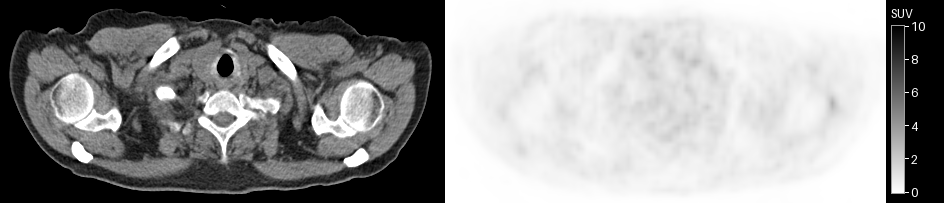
FDG PET/CT, axial slice; CT on the left, PET in inverted gray scale on the right.
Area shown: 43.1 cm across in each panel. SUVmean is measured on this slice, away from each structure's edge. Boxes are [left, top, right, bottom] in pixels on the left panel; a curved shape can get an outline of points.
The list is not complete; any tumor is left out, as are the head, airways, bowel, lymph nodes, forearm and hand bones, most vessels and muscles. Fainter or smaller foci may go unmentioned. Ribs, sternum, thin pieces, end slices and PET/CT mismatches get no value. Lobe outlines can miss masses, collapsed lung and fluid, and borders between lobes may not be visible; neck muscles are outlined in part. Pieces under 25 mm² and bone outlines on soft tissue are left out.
Lower neck and top of the chest.
The left thyroid lobe is at [242, 64, 247, 82]. Right thyroid lobe at [199, 65, 209, 81]. The left deep back muscles are at [231, 129, 258, 156], SUVmean 1.0. Right deep back muscles, [185, 129, 215, 154], SUVmean 0.8. Left clavicle, [269, 46, 297, 83], SUVmean 0.5. Right clavicle [148, 38, 178, 71]: SUVmean 0.7. Left humerus [339, 81, 384, 133]: SUVmean 0.5. Right humerus [50, 73, 94, 124]: SUVmean 0.8. Left scapula [312, 104, 355, 137] and [345, 149, 369, 165]: SUVmean 1.0. The right scapula is at [75, 106, 121, 131] and [70, 142, 91, 161], SUVmean 0.7. Vertebra, outline 222,91 232,94 246,111 264,114 264,117 251,117 240,125 225,142 224,153 216,135 199,122 199,118 204,117 219,128 227,128 236,121 236,115 230,111 208,114 203,110 209,98, SUVmean 1.5. Right rib at [157, 88, 175, 99] and [199, 95, 205, 101]. The left rib is at [251, 100, 278, 113].